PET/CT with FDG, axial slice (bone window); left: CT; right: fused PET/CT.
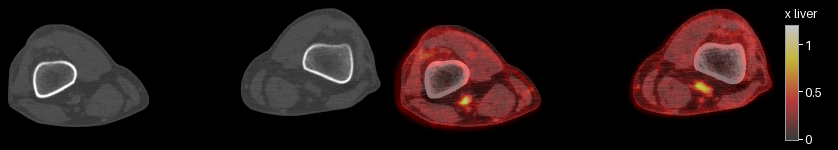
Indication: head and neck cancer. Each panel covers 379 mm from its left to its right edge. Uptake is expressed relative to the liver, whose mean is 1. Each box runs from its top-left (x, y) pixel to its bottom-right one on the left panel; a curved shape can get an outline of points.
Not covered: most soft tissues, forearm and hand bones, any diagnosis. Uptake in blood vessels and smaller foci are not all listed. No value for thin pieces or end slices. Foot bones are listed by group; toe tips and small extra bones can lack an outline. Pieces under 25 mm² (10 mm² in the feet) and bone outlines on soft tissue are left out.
Thigh level.
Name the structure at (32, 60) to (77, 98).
Right femur, mean uptake 0.1 times the liver's.
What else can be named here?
Left femur: (301, 43) to (353, 83); mean uptake 0.1 times the liver's